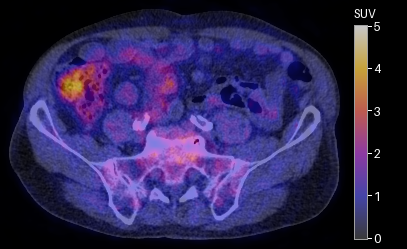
18F-FDG PET/CT, axial view; fused image.
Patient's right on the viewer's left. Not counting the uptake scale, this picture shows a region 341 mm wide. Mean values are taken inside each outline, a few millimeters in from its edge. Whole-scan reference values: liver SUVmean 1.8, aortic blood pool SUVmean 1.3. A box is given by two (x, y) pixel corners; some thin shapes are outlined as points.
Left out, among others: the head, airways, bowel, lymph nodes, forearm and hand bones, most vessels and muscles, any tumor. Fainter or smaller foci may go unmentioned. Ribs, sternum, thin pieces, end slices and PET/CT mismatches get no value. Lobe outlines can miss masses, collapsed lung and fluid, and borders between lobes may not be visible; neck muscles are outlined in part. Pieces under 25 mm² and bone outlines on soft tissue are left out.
Pelvis.
Anatomy and uptake:
Left iliac artery: (190, 116)-(212, 130)
Right iliac artery: (132, 116)-(148, 129)
Left iliac vein: (183, 122)-(197, 132) and (203, 131)-(214, 139)
Right iliac vein: (132, 131)-(143, 143)
Left deep back muscles: (180, 202)-(208, 224); SUVmean about 0.9
Right deep back muscles: (140, 202)-(168, 224); SUVmean about 0.8
Left gluteus maximus: (232, 188)-(286, 223); SUVmean about 0.7
Right gluteus maximus: (59, 182)-(111, 221); SUVmean about 0.9
Left gluteus medius: outline (313, 131) (319, 131) (319, 146) (305, 172) (257, 192) (244, 192) (246, 182) (256, 170) (296, 148); SUVmean about 0.8
Right gluteus medius: outline (29, 128) (37, 130) (91, 171) (100, 181) (100, 187) (96, 189) (79, 183) (38, 163) (27, 135); SUVmean about 0.7
Left psoas: (215, 111)-(249, 143); SUVmean about 1.2
Left iliacus: outline (297, 114) (296, 129) (285, 143) (260, 155) (241, 156) (236, 153) (236, 148) (258, 137) (279, 136); SUVmean about 0.8
Right iliopsoas: (55, 111)-(131, 158); SUVmean about 1.1
Left ilium: outline (308, 106) (319, 112) (318, 125) (312, 134) (248, 172) (235, 209) (223, 220) (217, 220) (211, 212) (211, 202) (217, 185) (234, 169) (236, 159) (259, 161) (278, 150) (293, 137) (303, 110); SUVmean about 1.2
Right ilium: outline (39, 99) (46, 104) (58, 134) (73, 149) (93, 161) (112, 159) (115, 174) (132, 188) (137, 199) (137, 211) (129, 224) (111, 209) (107, 190) (98, 173) (33, 125) (30, 110); SUVmean about 1.2
Sacrum: (113, 136)-(235, 203) and (179, 187)-(198, 201); SUVmean about 1.7
Further areas of uptake in the abdomen or pelvis: (67, 83)-(72, 87) and (76, 83)-(80, 88); highest among them: peak SUV 4.3 in this picture.